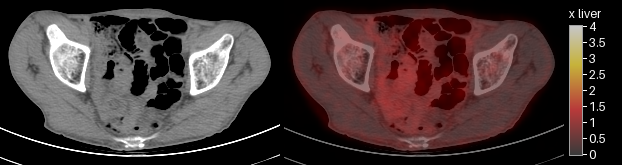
FDG PET/CT, transverse slice; left: CT; right: fused PET/CT.
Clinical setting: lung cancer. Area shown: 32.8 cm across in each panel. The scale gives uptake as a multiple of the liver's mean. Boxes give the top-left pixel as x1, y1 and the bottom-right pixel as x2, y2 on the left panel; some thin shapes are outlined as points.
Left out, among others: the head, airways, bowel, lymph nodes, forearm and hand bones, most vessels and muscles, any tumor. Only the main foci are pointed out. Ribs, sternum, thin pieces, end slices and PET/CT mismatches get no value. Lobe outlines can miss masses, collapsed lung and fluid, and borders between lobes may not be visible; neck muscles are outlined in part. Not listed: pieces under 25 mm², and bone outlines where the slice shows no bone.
Pelvis.
| Structure | Location | Uptake |
|---|---|---|
| left external iliac artery | x1=189 y1=33 x2=196 y2=39 | - |
| right external iliac artery | x1=84 y1=27 x2=90 y2=32 | - |
| left external iliac vein | x1=182 y1=39 x2=189 y2=50 | - |
| right external iliac vein | x1=90 y1=35 x2=94 y2=42 | - |
| left gluteus maximus | x1=168 y1=95 x2=245 y2=139 | about 0.3 x liver |
| right gluteus maximus | outline 26,87 40,87 57,96 91,119 106,136 94,138 55,126 27,92 | about 0.4 x liver |
| left gluteus medius | outline 250,40 259,44 264,55 265,66 261,77 244,94 213,103 212,97 249,67 250,58 246,45 | about 0.3 x liver |
| right gluteus medius | x1=11 y1=31 x2=41 y2=86 | about 0.3 x liver |
| left gluteus minimus | outline 241,38 246,42 241,67 224,87 213,90 231,63 236,43 | about 0.3 x liver |
| right gluteus minimus | outline 32,27 39,31 42,52 57,80 42,72 31,58 28,39 | about 0.3 x liver |
| left iliopsoas muscle | x1=190 y1=23 x2=236 y2=50 | about 0.3 x liver |
| right iliopsoas muscle | x1=40 y1=14 x2=87 y2=44 | about 0.4 x liver |
| left iliac bone | x1=189 y1=34 x2=233 y2=94 | about 0.5 x liver |
| right iliac bone and acetabulum | x1=46 y1=24 x2=89 y2=91 | about 0.5 x liver |
| coccyx or lowest sacrum | x1=111 y1=134 x2=156 y2=146 | - |